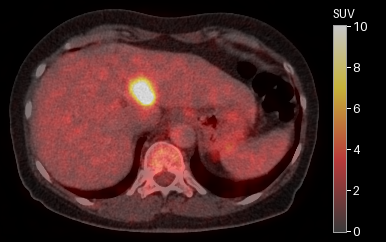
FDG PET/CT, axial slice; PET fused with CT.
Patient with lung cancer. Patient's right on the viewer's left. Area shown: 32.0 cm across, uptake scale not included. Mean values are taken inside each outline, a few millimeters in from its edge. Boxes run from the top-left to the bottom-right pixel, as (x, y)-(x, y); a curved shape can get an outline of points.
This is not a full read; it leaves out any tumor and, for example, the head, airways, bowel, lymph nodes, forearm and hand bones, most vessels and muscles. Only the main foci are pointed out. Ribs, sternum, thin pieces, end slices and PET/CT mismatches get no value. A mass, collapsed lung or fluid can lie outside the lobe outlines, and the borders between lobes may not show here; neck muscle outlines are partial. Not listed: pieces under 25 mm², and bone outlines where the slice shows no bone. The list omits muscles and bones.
Lower chest and upper abdomen.
| Structure | Location | Uptake |
|---|---|---|
| liver | (31, 43)-(250, 189) | SUVmean 2.2 |
| left lower lobe | outline (296, 143) (286, 166) (264, 188) (246, 194) (232, 197) (217, 194) (199, 182) (191, 169) (191, 158) (195, 153) (205, 172) (240, 185) (269, 175) and (298, 116)-(300, 140) | - |
| right lower lobe | outline (134, 163) (136, 171) (132, 180) (118, 194) (110, 197) (85, 195) (88, 192) (112, 189) (120, 184) (130, 174) and (136, 143)-(141, 157) | - |
| spleen | (221, 127)-(290, 179) | SUVmean 2.3, similar to the liver |
| stomach | (184, 93)-(255, 151) | SUVmean 2.5; in or next to it: peak SUV 4.3 in this picture |
| aorta | (170, 123)-(195, 146) | SUVmean 2.4, similar to the liver |
| inferior vena cava | (130, 116)-(149, 131) | - |
There is also increased uptake at (127, 74)-(157, 108) (peak above SUV 10, the top of the scale).